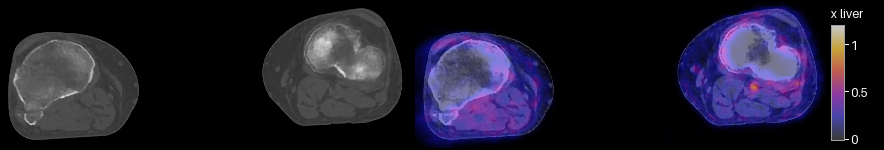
18F-FDG PET/CT, transverse slice (bone window); CT on the left, PET fused with CT on the right.
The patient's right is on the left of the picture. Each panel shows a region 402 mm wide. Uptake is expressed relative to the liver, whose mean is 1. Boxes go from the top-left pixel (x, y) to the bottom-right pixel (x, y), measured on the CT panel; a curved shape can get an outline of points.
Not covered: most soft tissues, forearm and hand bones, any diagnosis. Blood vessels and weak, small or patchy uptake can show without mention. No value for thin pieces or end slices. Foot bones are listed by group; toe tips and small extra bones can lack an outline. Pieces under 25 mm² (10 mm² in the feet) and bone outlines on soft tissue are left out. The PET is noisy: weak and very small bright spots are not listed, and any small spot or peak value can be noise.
Knee region.
Right fibula: (22, 109) to (43, 123). Left tibia, (305, 23) to (385, 85), about 0.1 x liver. The right tibia is at (13, 38) to (95, 108), about 0.1 x liver.